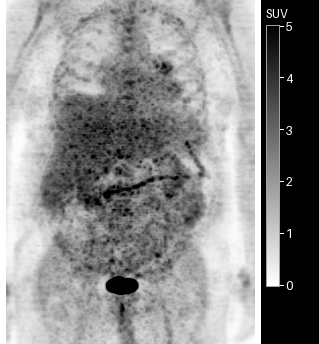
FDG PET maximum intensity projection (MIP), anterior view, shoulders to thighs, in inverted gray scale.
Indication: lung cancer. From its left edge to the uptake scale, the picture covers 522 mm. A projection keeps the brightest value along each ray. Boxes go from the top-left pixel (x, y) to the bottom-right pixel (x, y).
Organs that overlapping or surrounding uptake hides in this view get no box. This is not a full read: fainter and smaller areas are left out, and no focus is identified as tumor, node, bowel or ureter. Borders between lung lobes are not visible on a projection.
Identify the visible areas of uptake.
Organs that stand out:
Liver: (41, 94) to (180, 221); projected value about SUV 3.4
Left kidney: (149, 146) to (187, 207); peak over SUV 5, where the scale ends
Right kidney: (71, 163) to (113, 216); peak over SUV 5, where the scale ends
Urinary bladder: (104, 272) to (138, 299); peak over SUV 5, where the scale ends
A focus of increased uptake lies over the liver, at (102, 167) to (108, 174); peak over SUV 5, where the scale ends. There is a focus of increased uptake in the chest, left of the midline (peak SUV 4.6 in this picture), at (157, 62) to (169, 75).
Further areas of uptake project over the abdomen or pelvis at (102, 176) to (154, 203), (119, 302) to (124, 317), (169, 175) to (178, 180) and (184, 140) to (189, 146); brightest of these: peak over SUV 5, where the scale ends.